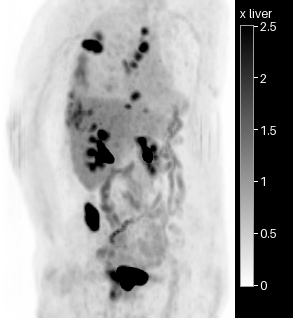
MIP of an FDG PET scan, right anterior oblique view, rotated 45°, shoulders to thighs, in inverted gray scale.
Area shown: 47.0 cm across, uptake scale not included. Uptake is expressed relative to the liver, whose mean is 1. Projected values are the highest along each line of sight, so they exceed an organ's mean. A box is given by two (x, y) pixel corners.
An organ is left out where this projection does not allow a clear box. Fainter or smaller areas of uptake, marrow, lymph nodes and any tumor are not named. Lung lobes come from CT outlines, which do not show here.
Liver (66, 99)-(174, 198): projected value about 1.1 x the liver's mean. The right kidney is at (77, 127)-(118, 180), peak over 2.5 x liver, where the scale ends. Left kidney (129, 132)-(164, 188): peak over 2.5 x liver, where the scale ends. Urinary bladder, (107, 264)-(152, 290), peak over 2.5 x liver, where the scale ends.
An area of increased uptake lies over the right iliopsoas, covering (83, 202)-(100, 230); peak over 2.5 x liver, where the scale ends. A focus of increased uptake lies in the chest, right of the midline, at (81, 32)-(104, 53); peak over 2.5 x liver, where the scale ends. Focal uptake in the chest, right of the midline, at (137, 39)-(149, 53): peak over 2.5 x liver, where the scale ends. A focus of increased uptake lies in the chest, near the midline, at (140, 27)-(149, 35); peak over 2.5 x liver, where the scale ends. There is a focus of increased uptake in the chest, right of the midline (peak over 2.5 x liver, where the scale ends), at (129, 92)-(139, 100). There is a focus of increased uptake in the chest, near the midline (peak uptake 2.4 times the liver's mean), at (133, 49)-(143, 63).
Further areas of uptake project over the abdomen or pelvis at (107, 269)-(115, 278); peak over 2.5 x liver, where the scale ends.